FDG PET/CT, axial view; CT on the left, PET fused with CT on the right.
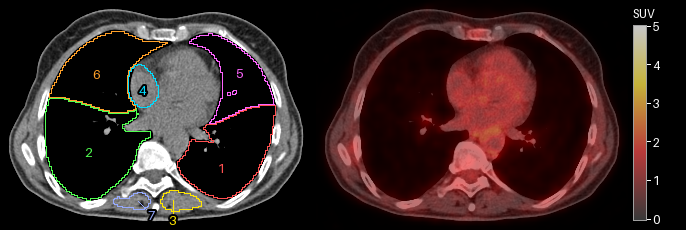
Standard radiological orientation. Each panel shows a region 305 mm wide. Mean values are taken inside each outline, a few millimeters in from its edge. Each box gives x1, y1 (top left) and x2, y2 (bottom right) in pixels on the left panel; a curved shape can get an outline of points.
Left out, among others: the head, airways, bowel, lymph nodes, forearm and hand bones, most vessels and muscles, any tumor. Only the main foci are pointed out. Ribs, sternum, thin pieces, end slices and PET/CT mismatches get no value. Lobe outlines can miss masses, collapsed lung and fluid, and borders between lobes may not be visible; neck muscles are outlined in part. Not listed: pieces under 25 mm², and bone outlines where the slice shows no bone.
The slice passes through the chest.
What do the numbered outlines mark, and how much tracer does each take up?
1: left lower lobe, SUVmean 0.5
2: right lower lobe, SUVmean 0.4
3: left deep back muscles, SUVmean 0.8
4: right atrium, SUVmean 1.4
5: left upper lobe, SUVmean 0.3
6: right middle lobe, SUVmean 0.3
7: right deep back muscles, SUVmean 0.8
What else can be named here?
Myocardium: x1=180 y1=70 x2=221 y2=110; SUVmean 1.6
Left atrium: x1=142 y1=101 x2=202 y2=129; SUVmean 1.5
Left ventricle: x1=176 y1=84 x2=210 y2=107; SUVmean 1.6
Right ventricle: x1=157 y1=48 x2=207 y2=78; SUVmean 1.4
Aorta: x1=163 y1=130 x2=188 y2=155 and x1=162 y1=87 x2=172 y2=98; SUVmean 1.6
Right scapula: x1=22 y1=145 x2=34 y2=163
Sternum: x1=153 y1=29 x2=176 y2=40
Vertebrae (parts of three levels): x1=136 y1=142 x2=172 y2=170 and x1=162 y1=176 x2=170 y2=180 and x1=122 y1=179 x2=173 y2=197 and x1=153 y1=204 x2=158 y2=209
Right ribs: x1=39 y1=91 x2=48 y2=118 and x1=39 y1=136 x2=44 y2=160 and x1=134 y1=165 x2=138 y2=173 and x1=45 y1=173 x2=62 y2=197 and x1=82 y1=199 x2=105 y2=207
Left ribs: x1=220 y1=31 x2=245 y2=50 and x1=271 y1=84 x2=281 y2=106 and x1=271 y1=125 x2=279 y2=144 and x1=257 y1=158 x2=270 y2=183 and x1=169 y1=164 x2=195 y2=191 and x1=217 y1=190 x2=249 y2=207